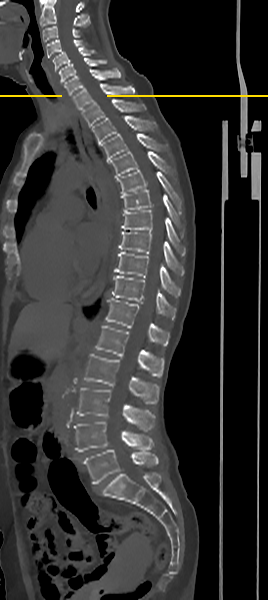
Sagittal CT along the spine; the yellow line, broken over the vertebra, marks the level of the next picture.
The line runs through the body of T1.
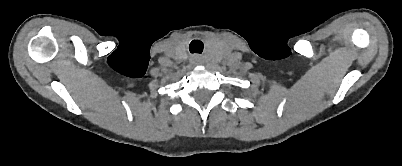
Transverse CT slice, soft-tissue window.
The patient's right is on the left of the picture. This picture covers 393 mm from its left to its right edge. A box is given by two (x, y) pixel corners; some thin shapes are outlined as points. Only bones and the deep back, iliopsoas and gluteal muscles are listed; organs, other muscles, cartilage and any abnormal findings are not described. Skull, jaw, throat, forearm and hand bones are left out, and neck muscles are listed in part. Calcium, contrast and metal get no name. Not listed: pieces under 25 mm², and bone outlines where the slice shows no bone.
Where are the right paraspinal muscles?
At (175, 108)-(199, 131).
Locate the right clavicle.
At (99, 39)-(117, 53).
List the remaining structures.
Part of T2: (210, 94)-(236, 112) and (170, 102)-(186, 115) and (184, 96)-(193, 101)
Right scapula: (58, 33)-(89, 69) and outline (55, 82) (66, 85) (84, 116) (76, 115) (70, 110) (67, 102) (53, 89) and (125, 108)-(129, 121)
Left humerus: (346, 21)-(373, 52)
Right humerus: (25, 24)-(60, 66)
T1: (185, 71)-(218, 90) and (184, 100)-(196, 109)
Left clavicle: (291, 39)-(313, 55)
Right rib 1: (158, 78)-(184, 93)
Left rib 1: (217, 73)-(249, 87)
Left paraspinal muscles: (209, 108)-(234, 133)
Left scapula: outline (353, 71) (358, 73) (358, 76) (352, 86) (345, 91) (336, 106) (331, 106) (331, 100) (336, 95) (343, 77)
Left rib 2: (235, 98)-(253, 107)